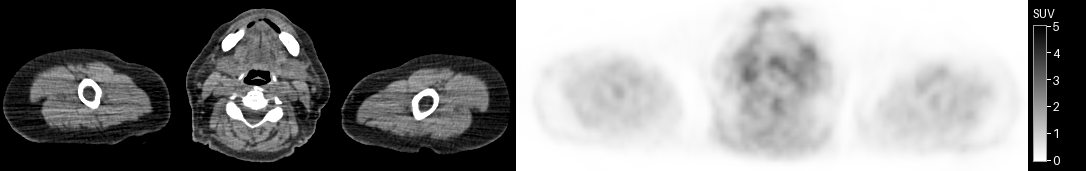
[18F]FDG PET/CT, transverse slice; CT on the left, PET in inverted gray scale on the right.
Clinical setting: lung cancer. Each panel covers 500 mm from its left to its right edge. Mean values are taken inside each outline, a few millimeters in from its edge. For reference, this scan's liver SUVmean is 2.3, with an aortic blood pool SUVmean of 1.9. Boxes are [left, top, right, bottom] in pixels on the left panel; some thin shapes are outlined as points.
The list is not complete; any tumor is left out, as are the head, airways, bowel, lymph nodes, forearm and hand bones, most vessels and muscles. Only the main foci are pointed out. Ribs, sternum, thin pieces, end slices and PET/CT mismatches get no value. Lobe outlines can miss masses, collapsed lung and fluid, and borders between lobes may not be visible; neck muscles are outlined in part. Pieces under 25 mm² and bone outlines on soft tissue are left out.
Level of the middle cervical spine.
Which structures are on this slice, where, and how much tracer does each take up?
[{"structure": "left humerus", "location": "[412, 89, 438, 119]", "uptake": "SUVmean about 1.0"}, {"structure": "right humerus", "location": "[78, 79, 101, 108]", "uptake": "SUVmean about 1.0"}, {"structure": "cervical vertebrae (parts of two levels)", "location": "[243, 90, 268, 108] and [274, 97, 280, 104] and outline 229,102 234,103 249,125 256,125 275,108 279,109 282,115 274,121 264,119 260,124 251,127 242,119 229,115", "uptake": "SUVmean about 1.7"}]